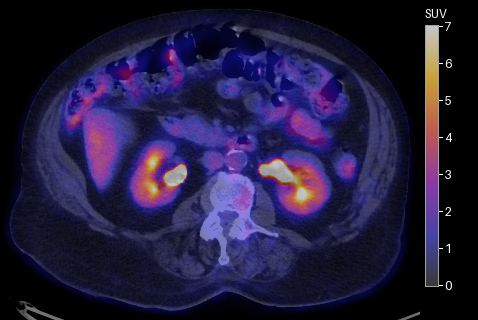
FDG PET/CT, transverse slice; fused image.
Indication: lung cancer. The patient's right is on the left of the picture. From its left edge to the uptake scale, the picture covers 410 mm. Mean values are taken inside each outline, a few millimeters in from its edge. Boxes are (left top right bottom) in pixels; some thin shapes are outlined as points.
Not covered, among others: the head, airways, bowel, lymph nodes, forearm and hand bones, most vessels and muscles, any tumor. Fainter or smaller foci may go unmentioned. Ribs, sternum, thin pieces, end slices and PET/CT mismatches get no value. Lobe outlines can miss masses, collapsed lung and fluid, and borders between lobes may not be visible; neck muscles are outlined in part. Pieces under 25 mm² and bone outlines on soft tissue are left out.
The slice passes through the abdomen.
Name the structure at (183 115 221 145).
Pancreas, SUVmean 1.6.
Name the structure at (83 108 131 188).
Liver, SUVmean 2.6.
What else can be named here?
Aorta: (225 149 247 170); SUVmean 2.0
Inferior vena cava: (202 151 224 170); SUVmean 2.1
Vertebrae (parts of two levels): outline 221,174 240,175 249,181 253,194 248,216 275,236 253,231 242,238 242,230 235,223 239,214 229,209 218,210 218,220 208,227 205,239 201,236 204,221 215,209 211,193 and outline 216,223 220,226 221,235 226,241 225,252 228,260 224,264 219,262 221,253 219,241 216,237 207,238 209,229 and (230 225 241 238); SUVmean 1.9
Left kidney: (278 149 331 214); SUVmean 3.6
Right deep back muscles: (156 236 215 277); SUVmean 0.5
Right psoas: (173 195 196 226); SUVmean 0.6
Left psoas: (253 186 274 225); SUVmean 0.7
Right kidney: (131 140 179 207); SUVmean 3.9
Left deep back muscles: (231 237 290 277); SUVmean 0.8
Increased uptake in or close to the left kidney lies at (258 159 314 204); peak above SUV 7, the top of the scale. Increased uptake in or close to the right kidney lies at (144 178 158 196), (146 153 159 172) and (163 164 186 187); brightest of these: peak above SUV 7, the top of the scale.